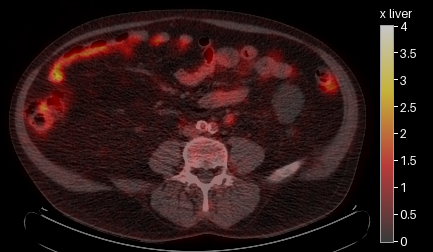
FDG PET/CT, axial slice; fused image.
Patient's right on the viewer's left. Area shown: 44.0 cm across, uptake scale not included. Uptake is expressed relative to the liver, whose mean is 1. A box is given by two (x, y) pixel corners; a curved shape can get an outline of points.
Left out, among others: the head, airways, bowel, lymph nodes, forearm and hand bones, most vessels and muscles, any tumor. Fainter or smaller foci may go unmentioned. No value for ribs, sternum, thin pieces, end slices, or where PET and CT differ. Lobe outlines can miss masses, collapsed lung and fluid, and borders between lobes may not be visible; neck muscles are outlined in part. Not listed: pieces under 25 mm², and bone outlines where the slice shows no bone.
Level of the iliac crests.
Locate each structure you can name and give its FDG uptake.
Left common iliac artery at (208, 123)-(217, 133). Right common iliac artery at (197, 121)-(207, 130). Left paraspinal muscles (211, 184)-(259, 225): about 0.3 x liver. Right paraspinal muscles, (152, 186)-(201, 225), about 0.3 x liver. The left psoas muscle is at (230, 138)-(261, 171), about 0.3 x liver. The right psoas muscle is at (152, 141)-(179, 174), about 0.3 x liver. Left iliac bone: (269, 161)-(300, 180). Vertebra outline (197, 138) (215, 140) (224, 146) (225, 171) (233, 177) (229, 184) (226, 184) (227, 179) (224, 177) (220, 183) (214, 183) (207, 190) (205, 210) (203, 191) (196, 183) (172, 179) (185, 166) (185, 146): about 0.7 x liver.
There is also increased uptake at (53, 64)-(61, 79) and (41, 105)-(45, 110) (highest among them: up to 2.7 x liver), outside the named organs.